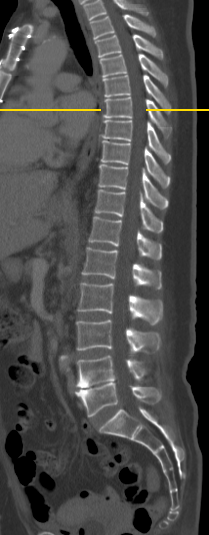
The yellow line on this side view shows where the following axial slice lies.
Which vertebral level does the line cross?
The line runs through the body of T7.
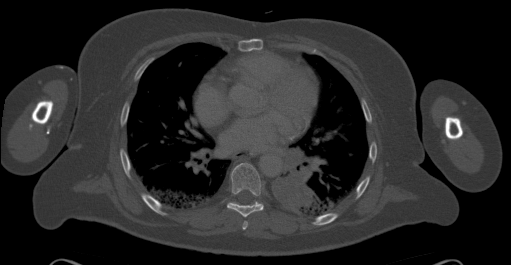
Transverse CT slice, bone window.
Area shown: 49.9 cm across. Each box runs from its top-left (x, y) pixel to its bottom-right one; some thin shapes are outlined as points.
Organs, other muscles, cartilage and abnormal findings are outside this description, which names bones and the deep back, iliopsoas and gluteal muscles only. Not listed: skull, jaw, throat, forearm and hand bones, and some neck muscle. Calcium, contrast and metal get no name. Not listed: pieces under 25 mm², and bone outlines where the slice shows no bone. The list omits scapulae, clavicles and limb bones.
Labeled structures:
Part of T6: (243, 221) to (247, 229)
T7: (231, 164) to (260, 195) and (228, 202) to (263, 216)
Left rib 4: (361, 99) to (371, 123)
Left rib 5: (369, 142) to (376, 163)
Left rib 6: (355, 177) to (368, 198)
Left rib 7: (312, 213) to (336, 224)
Right rib 4: (135, 57) to (153, 80)
Right rib 5: (121, 102) to (128, 126)
Right rib 6: (120, 150) to (130, 178)
Right rib 7: (143, 194) to (166, 215)
Sternum: (238, 38) to (263, 51)
Left paraspinal muscles: (251, 213) to (291, 232)
Right paraspinal muscles: (197, 210) to (240, 229)